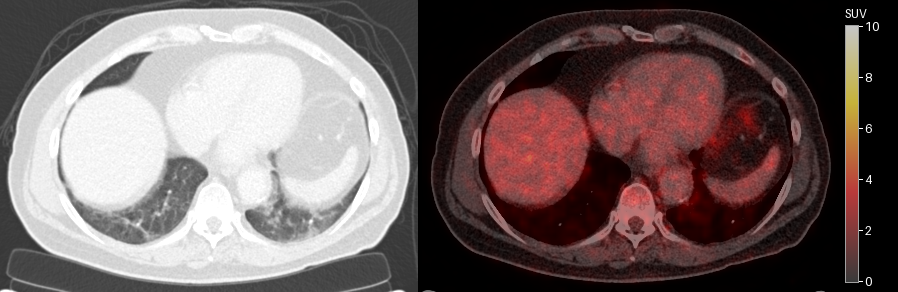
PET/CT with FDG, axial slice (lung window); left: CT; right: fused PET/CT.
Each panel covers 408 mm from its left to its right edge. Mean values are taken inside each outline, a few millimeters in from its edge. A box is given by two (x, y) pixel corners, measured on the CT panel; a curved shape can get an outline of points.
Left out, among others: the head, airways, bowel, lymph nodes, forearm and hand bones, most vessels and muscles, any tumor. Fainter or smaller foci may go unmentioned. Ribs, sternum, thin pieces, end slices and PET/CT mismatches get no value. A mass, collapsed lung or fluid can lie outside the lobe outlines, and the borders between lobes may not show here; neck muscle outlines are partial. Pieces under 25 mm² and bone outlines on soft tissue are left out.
Level of the lung bases and upper abdomen.
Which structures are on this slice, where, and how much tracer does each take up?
Structures:
- Liver: (63, 89)-(165, 202); mean SUV 2.6
- Lower lobe of the left lung: outline (279, 149) (278, 167) (281, 170) (275, 178) (278, 181) (285, 179) (285, 188) (294, 200) (311, 206) (330, 205) (344, 196) (367, 166) (364, 178) (344, 213) (328, 229) (312, 238) (272, 241) (257, 232) (246, 219) (246, 211) (254, 208) (257, 209) (257, 219) (260, 211) (266, 211) (270, 218) (278, 216) (271, 210) (279, 194) (272, 186) (274, 166) (268, 154) and (359, 103)-(367, 125); mean SUV 0.9, well below the liver
- Lower lobe of the right lung: (57, 153)-(207, 244); mean SUV 0.8, well below the liver
- Middle lobe of the right lung: outline (139, 52) (148, 52) (148, 55) (125, 84) (99, 88) (80, 96) (103, 71); mean SUV 0.3, well below the liver
- Spleen: outline (351, 146) (356, 149) (355, 167) (338, 192) (311, 201) (289, 187) (291, 180) (312, 182) (330, 173); mean SUV 2.1, below the liver
- Heart muscle: outline (272, 57) (287, 57) (299, 66) (304, 77) (304, 96) (295, 124) (285, 138) (273, 147) (257, 148) (252, 143) (267, 137) (280, 124) (293, 101) (297, 79) (292, 67) (272, 65) (259, 77) (233, 127) (226, 127) (223, 117) (243, 80); mean SUV 1.7, below the liver
- Left atrium: (219, 133)-(250, 161); mean SUV 2.1, below the liver
- Right atrium: (165, 91)-(224, 153); mean SUV 2.0, below the liver
- Left ventricle: (232, 65)-(296, 144); mean SUV 2.1, below the liver
- Right ventricle: (191, 52)-(273, 119); mean SUV 1.7, below the liver
- Aorta: (237, 168)-(268, 204); mean SUV 1.8, below the liver
- IVC: (194, 145)-(208, 155)
- Left paraspinal muscles: (217, 239)-(271, 262); mean SUV 0.9
- Right paraspinal muscles: (157, 237)-(207, 262); mean SUV 1.1
- Sternum: (209, 30)-(233, 41)
- Vertebrae (parts of two levels): (194, 183)-(231, 230) and (194, 228)-(230, 245); mean SUV 2.5
- Right ribs: (109, 54)-(118, 64) and (66, 83)-(81, 104) and (49, 129)-(58, 156) and outline (62, 196) (81, 217) (87, 229) (102, 242) (88, 235) (71, 218) (63, 205) and (163, 212)-(195, 243)
- Left ribs: (313, 48)-(332, 64) and (351, 79)-(364, 96) and (369, 120)-(378, 144) and (329, 179)-(368, 233) and (233, 213)-(258, 241)